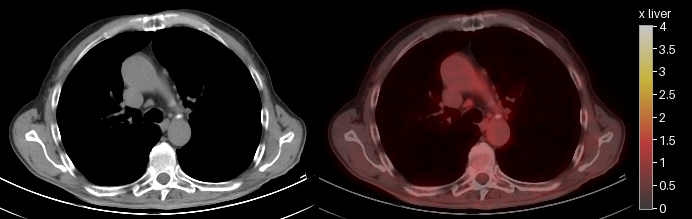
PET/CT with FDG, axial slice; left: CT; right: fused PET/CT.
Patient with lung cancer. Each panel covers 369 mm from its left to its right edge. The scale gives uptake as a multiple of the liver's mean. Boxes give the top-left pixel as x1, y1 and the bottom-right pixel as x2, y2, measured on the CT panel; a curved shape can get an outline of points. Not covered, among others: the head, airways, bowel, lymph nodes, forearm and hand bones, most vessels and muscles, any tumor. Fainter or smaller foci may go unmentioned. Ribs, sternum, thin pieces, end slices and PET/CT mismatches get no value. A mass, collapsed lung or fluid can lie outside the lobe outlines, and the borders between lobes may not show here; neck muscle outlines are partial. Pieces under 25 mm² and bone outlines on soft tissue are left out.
Thoracic level.
Left lower lobe x1=178 y1=133 x2=257 y2=182: mean uptake 0.2 times the liver's. Right lower lobe x1=84 y1=128 x2=159 y2=184: mean uptake 0.2 times the liver's. The left upper lobe is at x1=152 y1=28 x2=260 y2=143, mean uptake 0.2 times the liver's. Right upper lobe, x1=57 y1=32 x2=156 y2=173, mean uptake 0.2 times the liver's. The aorta is at x1=121 y1=56 x2=159 y2=91 and x1=167 y1=120 x2=191 y2=146, mean uptake 0.8 times the liver's. Left deep back muscles, x1=168 y1=190 x2=195 y2=203, mean uptake 0.6 times the liver's. Right deep back muscles: x1=128 y1=191 x2=159 y2=204. Left scapula at x1=259 y1=133 x2=293 y2=170. The right scapula is at outline 32,130 43,144 48,157 54,163 62,165 66,171 54,165 47,158 42,146 38,142 26,138 26,134. The sternum is at x1=143 y1=15 x2=165 y2=30. Vertebrae (parts of two levels): outline 162,144 174,158 174,176 194,190 188,192 167,186 152,188 135,195 135,189 152,175 151,151 and x1=161 y1=189 x2=168 y2=198. Right ribs: x1=76 y1=40 x2=99 y2=61 and x1=52 y1=88 x2=59 y2=107 and x1=52 y1=126 x2=60 y2=143 and x1=62 y1=156 x2=74 y2=174 and outline 148,169 148,179 126,193 97,195 86,188 114,188 132,184. Left ribs at x1=213 y1=34 x2=225 y2=44 and x1=251 y1=70 x2=261 y2=88 and x1=261 y1=110 x2=267 y2=128 and x1=253 y1=145 x2=264 y2=165 and outline 177,166 187,176 200,182 240,184 226,190 203,190 180,179 175,172.